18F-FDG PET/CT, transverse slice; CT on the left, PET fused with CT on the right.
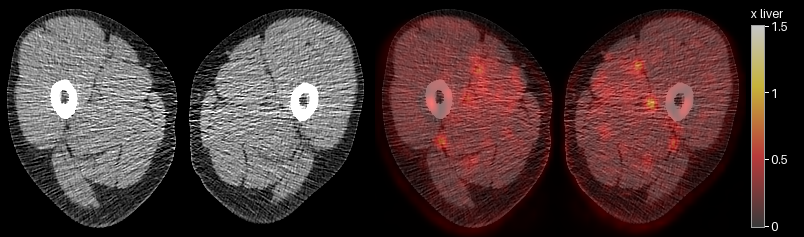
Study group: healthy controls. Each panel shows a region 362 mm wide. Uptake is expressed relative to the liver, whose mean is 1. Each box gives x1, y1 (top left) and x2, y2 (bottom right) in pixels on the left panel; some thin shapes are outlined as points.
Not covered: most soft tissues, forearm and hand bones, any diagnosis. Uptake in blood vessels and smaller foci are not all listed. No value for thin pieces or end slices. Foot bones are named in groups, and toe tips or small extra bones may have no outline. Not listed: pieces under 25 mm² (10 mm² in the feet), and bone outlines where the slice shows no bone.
Thighs.
[{"structure": "left femur", "location": "x1=290 y1=82 x2=318 y2=121", "uptake": "mean uptake 0.2 times the liver's"}, {"structure": "right femur", "location": "x1=50 y1=79 x2=77 y2=119", "uptake": "mean uptake 0.3 times the liver's"}]